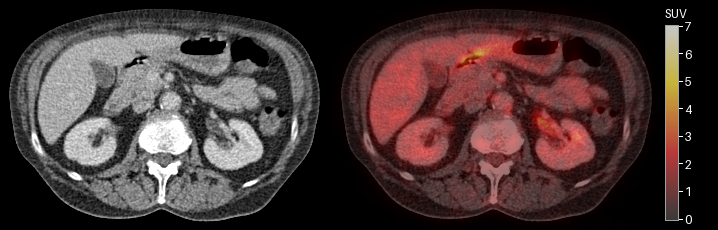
PET/CT with FDG, transverse slice; CT on the left, PET fused with CT on the right.
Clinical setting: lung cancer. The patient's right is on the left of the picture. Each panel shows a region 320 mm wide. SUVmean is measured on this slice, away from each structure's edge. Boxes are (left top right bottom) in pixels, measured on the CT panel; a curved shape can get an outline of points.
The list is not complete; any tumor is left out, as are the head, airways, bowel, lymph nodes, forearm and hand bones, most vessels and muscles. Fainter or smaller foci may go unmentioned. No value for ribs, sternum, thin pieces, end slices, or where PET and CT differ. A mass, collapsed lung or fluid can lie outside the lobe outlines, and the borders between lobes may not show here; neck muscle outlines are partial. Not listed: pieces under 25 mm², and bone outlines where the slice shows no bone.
Abdominal level.
Structures:
Gallbladder: (92 61 116 87); SUVmean 1.4
Left kidney: (204 119 262 169); SUVmean 1.9
Right kidney: (64 118 116 164); SUVmean 1.9
Liver: outline 135,33 163,33 179,36 180,40 152,52 137,50 134,57 119,66 92,60 96,89 91,101 57,140 49,143 38,121 38,98 53,62 67,48 80,42 106,36 125,38; SUVmean 1.9
Pancreas: (123 61 163 97); SUVmean 1.4
Stomach: (144 36 229 74); SUVmean 1.2; in or next to it: peak SUV 4.4 in this picture
Aorta: (160 91 180 109); SUVmean 1.5
Inferior vena cava: (133 98 152 112)
Left deep back muscles: (169 173 228 209); SUVmean 0.6
Right deep back muscles: (95 175 154 207); SUVmean 0.6
Left psoas: (192 144 199 161)
Right psoas: (126 141 136 160)
Vertebra: (139 123 190 154) and outline 151,164 157,164 162,169 175,164 177,170 166,179 164,202 161,203 158,202 158,178 148,171; SUVmean 1.4
Right ribs: (32 131 40 152) and (67 172 80 178)
Left ribs: (292 119 297 137) and (244 179 257 186)